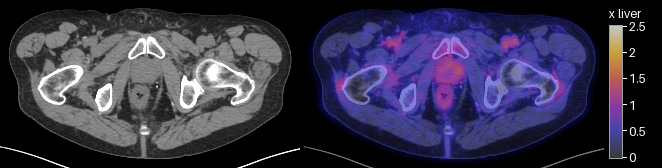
18F-FDG PET/CT, transverse slice; left: CT; right: fused PET/CT.
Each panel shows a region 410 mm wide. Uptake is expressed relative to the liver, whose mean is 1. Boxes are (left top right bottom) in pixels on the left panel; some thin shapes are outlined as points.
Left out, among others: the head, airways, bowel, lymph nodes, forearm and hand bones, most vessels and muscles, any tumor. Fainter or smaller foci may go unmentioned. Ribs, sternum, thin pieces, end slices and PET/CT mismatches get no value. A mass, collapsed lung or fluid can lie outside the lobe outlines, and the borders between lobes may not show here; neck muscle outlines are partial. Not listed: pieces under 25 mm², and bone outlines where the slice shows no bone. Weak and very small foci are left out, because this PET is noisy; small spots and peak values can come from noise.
The slice passes through the pelvis.
The left femoral artery is at (208 36 213 43). Left femoral vein: (196 36 207 46). The left gluteus maximus is at (158 101 258 148), mean uptake 0.3 times the liver's. The right gluteus maximus is at (43 104 133 145), mean uptake 0.3 times the liver's. Left iliopsoas, (217 43 237 65), mean uptake 0.5 times the liver's. Right iliopsoas, (62 47 82 60), mean uptake 0.4 times the liver's. The left ischium is at (180 74 203 107), mean uptake 0.5 times the liver's. Left pubic bone, (147 36 165 58), mean uptake 0.9 times the liver's. Right ischium (95 83 112 111): mean uptake 0.5 times the liver's. The right pubic body is at (128 37 145 58), mean uptake 0.9 times the liver's. The coccyx or lowest sacrum is at (140 125 148 134). Left femur, (196 59 254 104), mean uptake 0.3 times the liver's. Right femur, (38 64 83 104), mean uptake 0.3 times the liver's.